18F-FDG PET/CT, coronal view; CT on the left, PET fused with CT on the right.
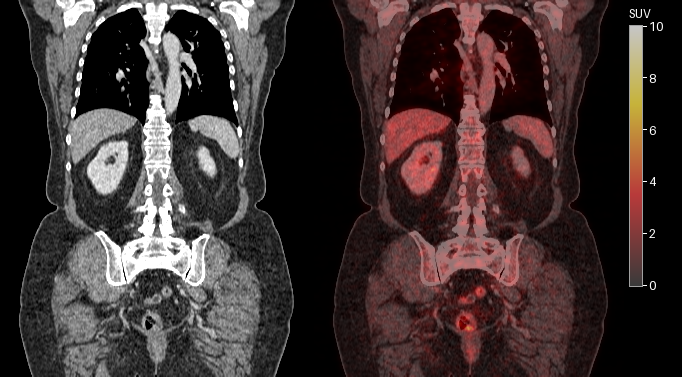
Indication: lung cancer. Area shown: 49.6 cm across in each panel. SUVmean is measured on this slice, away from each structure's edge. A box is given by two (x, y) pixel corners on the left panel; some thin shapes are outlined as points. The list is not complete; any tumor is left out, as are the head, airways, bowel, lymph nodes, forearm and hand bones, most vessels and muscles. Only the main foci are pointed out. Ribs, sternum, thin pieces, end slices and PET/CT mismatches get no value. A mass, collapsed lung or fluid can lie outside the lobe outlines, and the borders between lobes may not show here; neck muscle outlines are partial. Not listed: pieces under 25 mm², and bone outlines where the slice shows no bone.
The plane lies in the back part of the trunk.
| Structure | Location | Uptake |
|---|---|---|
| left kidney | (198, 146)-(214, 175) | - |
| right kidney | (87, 141)-(127, 192) | mean SUV 2.6 |
| liver | (71, 109)-(136, 162) | mean SUV 2.6 |
| lower lobe of the left lung | (176, 60)-(236, 125) | mean SUV 0.5 |
| lower lobe of the right lung | (75, 54)-(148, 123) | mean SUV 0.6 |
| upper lobe of the left lung | (165, 11)-(225, 61) | mean SUV 0.5 |
| upper lobe of the right lung | (87, 9)-(145, 57) | mean SUV 0.6 |
| spleen | (189, 116)-(238, 157) | mean SUV 2.0 |
| aorta | (163, 34)-(180, 112) | mean SUV 1.9 |
| pulmonary artery | (179, 53)-(194, 67) | - |
| left gluteus maximus | (195, 263)-(258, 376) | mean SUV 0.8 |
| right gluteus maximus | (54, 274)-(103, 376) | mean SUV 0.8 |
| left gluteus medius | (205, 238)-(229, 280) | mean SUV 1.1 |
| right gluteus medius | (69, 234)-(105, 288) | mean SUV 0.9 |
| left psoas muscle | (171, 173)-(178, 185) | - |
| right psoas muscle | outline (142, 167) (143, 179) (141, 187) (138, 191) (138, 198) (136, 199) (136, 202) (132, 203) (132, 195) (137, 190) (137, 182) (139, 181) | - |
| left iliac bone | (185, 234)-(210, 284) | mean SUV 1.8 |
| right iliac bone | (94, 231)-(124, 284) | mean SUV 1.7 |
| sacrum | (121, 246)-(191, 282) | mean SUV 1.6 |
| left humerus | (240, 0)-(253, 8) | - |
| right humerus | (57, 0)-(74, 8) | mean SUV 1.1 |
| left scapula | (219, 0)-(247, 29) | mean SUV 1.2 |
| right scapula | (63, 0)-(94, 27) | mean SUV 1.5 |
| vertebrae (parts of 14 levels) | (145, 4)-(165, 16) and (147, 17)-(163, 27) and (150, 28)-(161, 40) and (154, 41)-(158, 42) and (152, 96)-(156, 97) and (147, 99)-(163, 112) and (145, 114)-(168, 127) and (143, 129)-(170, 143) and (143, 146)-(170, 162) and (145, 165)-(169, 181) and (145, 184)-(150, 194) and (164, 184)-(172, 194) and (137, 199)-(154, 220) and (159, 199)-(172, 222) and (178, 204)-(183, 211) and (138, 216)-(153, 232) and (159, 216)-(172, 233) and (128, 231)-(184, 254) | mean SUV 2.0 |
| right ribs | (117, 4)-(141, 12) and (96, 17)-(103, 25) and (85, 32)-(91, 40) and (82, 45)-(86, 52) and (79, 58)-(83, 67) and (76, 73)-(81, 80) and (75, 88)-(79, 97) and (71, 107)-(74, 117) and (66, 133)-(70, 143) and (66, 161)-(70, 170) | - |
| left ribs | (171, 4)-(197, 12) and (208, 17)-(215, 23) and (220, 30)-(225, 37) and (225, 41)-(228, 48) and (228, 54)-(231, 61) and (229, 66)-(233, 74) and (229, 81)-(233, 89) and (233, 99)-(236, 110) and (238, 126)-(241, 136) and (239, 158)-(241, 166) | - |
There is increased uptake outside the named organs at (151, 326)-(157, 329) (SUV up to 5.3 here).